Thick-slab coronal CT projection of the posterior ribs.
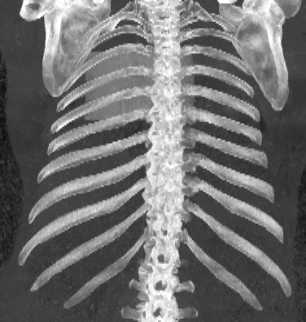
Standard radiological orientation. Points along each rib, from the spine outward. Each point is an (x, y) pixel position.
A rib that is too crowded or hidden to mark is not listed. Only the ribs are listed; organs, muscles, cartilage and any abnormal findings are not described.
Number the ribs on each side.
Right rib 1: (131, 6)
Right rib 2: (134, 19)
Right rib 3: (136, 29) (96, 43)
Right rib 4: (137, 47) (116, 51) (96, 61)
Right rib 5: (137, 69) (116, 75) (96, 82)
Right rib 6: (138, 91) (117, 97) (96, 103)
Right rib 7: (138, 113) (117, 121) (96, 127)
Right rib 8: (138, 138) (117, 146) (97, 152)
Right rib 9: (138, 162) (117, 174) (96, 181)
Right rib 10: (137, 186) (116, 202) (95, 210)
Right rib 11: (136, 215) (114, 232) (91, 245)
Right rib 12: (132, 251) (110, 271) (87, 289)
Left rib 1: (190, 10)
Left rib 2: (192, 19) (213, 16)
Left rib 3: (194, 33) (215, 33)
Left rib 4: (195, 48) (216, 53) (237, 62)
Left rib 5: (196, 69) (216, 72) (237, 82)
Left rib 6: (196, 90) (217, 96) (238, 104)
Left rib 7: (196, 114) (217, 119) (238, 127)
Left rib 8: (196, 136) (217, 142) (238, 150)
Left rib 9: (197, 160) (217, 170) (238, 179)
Left rib 10: (196, 185) (216, 195) (237, 206)
Left rib 11: (195, 209) (214, 225) (234, 240)
Left rib 12: (192, 245) (210, 264) (230, 280)